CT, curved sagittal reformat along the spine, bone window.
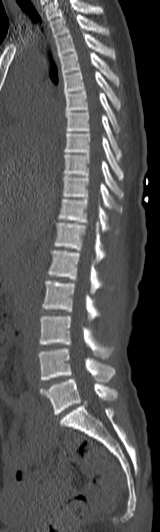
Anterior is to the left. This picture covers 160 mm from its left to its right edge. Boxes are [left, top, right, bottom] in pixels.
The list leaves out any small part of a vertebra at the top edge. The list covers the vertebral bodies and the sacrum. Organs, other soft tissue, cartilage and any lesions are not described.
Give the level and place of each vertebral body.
[{"structure": "T1", "location": "[47, 2, 60, 16]"}, {"structure": "T2", "location": "[51, 19, 65, 34]"}, {"structure": "T3", "location": "[57, 37, 72, 53]"}, {"structure": "T4", "location": "[60, 54, 78, 72]"}, {"structure": "T5", "location": "[64, 73, 82, 90]"}, {"structure": "T6", "location": "[66, 94, 86, 109]"}, {"structure": "T7", "location": "[67, 112, 88, 130]"}, {"structure": "T8", "location": "[66, 134, 89, 151]"}, {"structure": "T9", "location": "[66, 157, 87, 172]"}, {"structure": "T10", "location": "[63, 178, 87, 196]"}, {"structure": "T11", "location": "[60, 199, 86, 221]"}, {"structure": "T12", "location": "[56, 223, 84, 247]"}, {"structure": "L1", "location": "[51, 251, 78, 277]"}, {"structure": "L2", "location": "[44, 281, 72, 308]"}, {"structure": "L3", "location": "[40, 316, 69, 344]"}, {"structure": "L4", "location": "[39, 349, 69, 379]"}, {"structure": "L5", "location": "[46, 380, 78, 410]"}, {"structure": "sacrum and coccyx", "location": "[60, 403, 137, 522]"}]